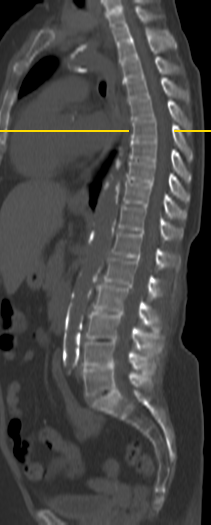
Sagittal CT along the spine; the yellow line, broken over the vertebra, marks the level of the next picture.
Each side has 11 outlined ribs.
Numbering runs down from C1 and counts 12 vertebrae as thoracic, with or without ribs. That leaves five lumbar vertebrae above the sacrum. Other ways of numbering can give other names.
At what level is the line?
Level: T7.
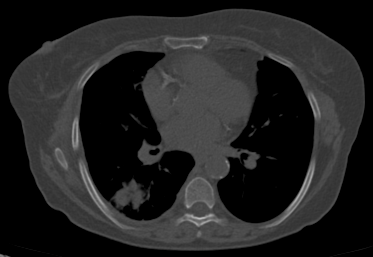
CT, axial slice, bone window.
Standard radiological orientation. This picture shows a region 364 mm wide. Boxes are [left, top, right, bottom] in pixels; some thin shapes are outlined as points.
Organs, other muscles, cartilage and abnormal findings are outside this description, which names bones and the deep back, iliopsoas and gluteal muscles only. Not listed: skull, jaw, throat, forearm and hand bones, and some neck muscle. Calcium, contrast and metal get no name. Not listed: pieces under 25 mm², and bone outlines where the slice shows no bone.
| Structure | Location |
|---|---|
| T7 | [184, 178, 214, 208] and [172, 213, 227, 226] |
| left rib 5 | [269, 55, 293, 68] |
| left rib 6 | [308, 93, 319, 120] |
| left rib 7 | outline 312,161 313,174 307,191 299,203 284,220 266,228 264,226 279,219 297,197 |
| right rib 5 | [77, 65, 96, 89] |
| right rib 6 | [72, 118, 77, 151] |
| right rib 7 | outline 80,162 85,167 86,174 103,205 113,213 117,221 133,228 121,228 101,211 84,183 |
| sternum | [167, 37, 203, 48] |
| right scapula | [55, 148, 66, 168] |
| left paraspinal muscles | [203, 224, 237, 238] |
| right paraspinal muscles | [160, 222, 194, 238] |